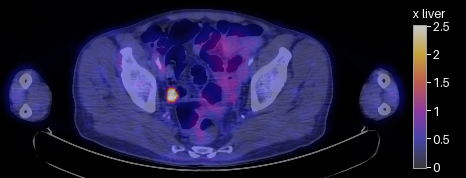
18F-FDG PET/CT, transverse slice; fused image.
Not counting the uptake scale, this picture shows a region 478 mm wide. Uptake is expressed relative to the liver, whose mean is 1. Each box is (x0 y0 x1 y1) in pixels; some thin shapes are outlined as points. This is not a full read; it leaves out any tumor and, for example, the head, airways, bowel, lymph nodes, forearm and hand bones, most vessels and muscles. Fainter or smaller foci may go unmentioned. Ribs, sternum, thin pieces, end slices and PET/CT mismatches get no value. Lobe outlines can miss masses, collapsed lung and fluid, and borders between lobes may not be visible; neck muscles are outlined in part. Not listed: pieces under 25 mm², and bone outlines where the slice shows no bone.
Pelvic level.
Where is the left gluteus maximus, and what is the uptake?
Outline 319,102 319,110 307,131 248,153 242,154 238,151 241,145 271,121; about 0.3 x liver.
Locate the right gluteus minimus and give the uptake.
Outline 108,45 113,49 112,62 117,78 131,104 113,93 103,75 100,60; about 0.3 x liver.
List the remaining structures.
Right gluteus maximus: outline 83,96 153,132 164,141 169,153 160,154 99,130 85,108; about 0.3 x liver
Right gluteus medius: (79 45 110 106); about 0.4 x liver
Left gluteus medius: outline 310,46 320,51 324,61 322,99 293,111 274,115 275,110 292,102 303,89 308,67 302,61 302,50; about 0.3 x liver
Left gluteus minimus: outline 296,48 301,49 303,64 300,83 289,100 273,106 290,77 293,51; about 0.3 x liver
Left iliac bone: (251 47 290 110); about 0.4 x liver
Left external iliac artery: (246 58 252 65)
Left external iliac vein: (240 64 248 80)
Right external iliac artery: (155 57 159 67)
Right iliopsoas muscle: outline 123,37 130,37 141,46 154,65 153,73 143,68 132,51 122,44; about 0.4 x liver
Right iliac vein: (158 67 165 80)
Right iliac bone: (121 48 155 111); about 0.5 x liver
Sacrum: (188 146 231 157) and (172 146 184 151)
Left iliopsoas muscle: (253 36 287 70); about 0.3 x liver
There is also increased uptake at (167 89 176 100) (peak above the display maximum of 2.5 x liver), outside the named organs.